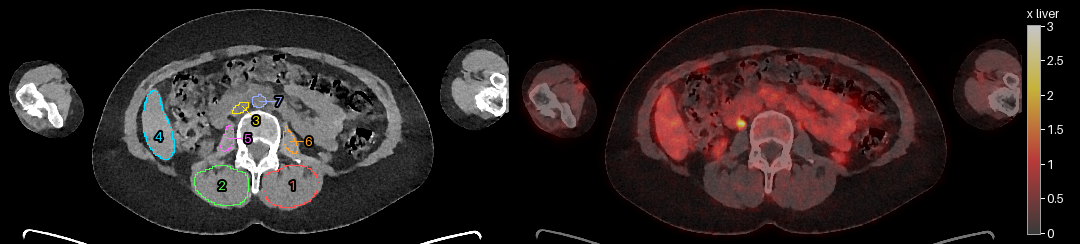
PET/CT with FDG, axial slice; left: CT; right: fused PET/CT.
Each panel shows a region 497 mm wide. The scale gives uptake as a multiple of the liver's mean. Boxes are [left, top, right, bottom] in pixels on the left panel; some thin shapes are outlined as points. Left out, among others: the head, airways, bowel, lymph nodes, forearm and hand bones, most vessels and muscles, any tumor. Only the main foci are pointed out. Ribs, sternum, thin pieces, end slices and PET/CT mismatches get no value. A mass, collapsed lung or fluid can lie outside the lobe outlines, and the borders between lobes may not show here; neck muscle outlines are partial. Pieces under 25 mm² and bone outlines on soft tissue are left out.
Abdominal level.
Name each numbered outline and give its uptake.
1: left deep back muscles, mean uptake 0.3 times the liver's
2: right deep back muscles, mean uptake 0.2 times the liver's
3: inferior vena cava
4: liver, here 1.0 times the whole liver's mean
5: right psoas
6: left psoas
7: aorta
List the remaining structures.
Right kidney: [203, 143, 211, 153]
Right humerus: [17, 82, 62, 126]; mean uptake 0.1 times the liver's
Vertebrae (parts of two levels): [235, 111, 280, 170] and [241, 157, 271, 193]; mean uptake 0.6 times the liver's
There is increased uptake at [225, 121, 231, 125] (peak uptake 2.8 times the liver's mean).